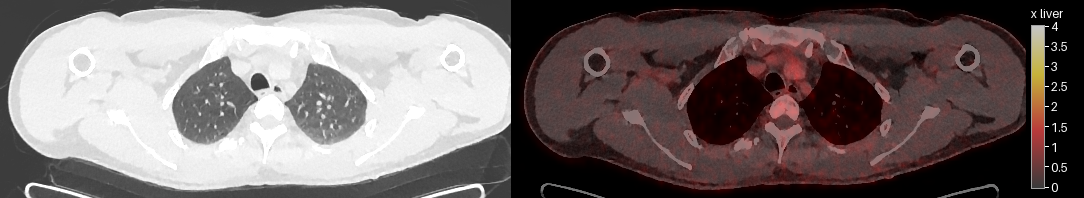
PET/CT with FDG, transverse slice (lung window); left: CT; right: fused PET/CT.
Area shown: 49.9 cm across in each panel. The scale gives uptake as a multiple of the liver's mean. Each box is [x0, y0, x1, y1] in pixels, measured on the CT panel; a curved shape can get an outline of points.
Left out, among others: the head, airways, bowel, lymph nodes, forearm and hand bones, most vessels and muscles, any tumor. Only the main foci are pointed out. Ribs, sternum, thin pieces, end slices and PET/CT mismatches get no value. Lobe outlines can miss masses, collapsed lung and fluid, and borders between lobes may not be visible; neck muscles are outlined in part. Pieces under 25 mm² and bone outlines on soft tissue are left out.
Thoracic level.
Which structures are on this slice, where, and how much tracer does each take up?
Left upper lobe, [286, 61, 368, 145], mean uptake 0.3 times the liver's. The right upper lobe is at [171, 55, 257, 145], mean uptake 0.2 times the liver's. Left deep back muscles, [271, 136, 302, 166], mean uptake 0.4 times the liver's. The right deep back muscles are at [233, 138, 261, 166], mean uptake 0.3 times the liver's. Left clavicle at [292, 44, 297, 53]. The left humerus is at [441, 44, 465, 71], mean uptake 0.2 times the liver's. Right humerus [68, 48, 94, 76]: mean uptake 0.2 times the liver's. The left scapula is at outline 412,107 422,107 422,116 409,120 388,145 363,162 357,163 363,155 379,149 397,133. Right scapula: outline 115,111 124,112 139,140 158,157 173,163 176,168 171,168 155,159 127,126 112,122 109,119 109,112. Sternum at [237, 25, 298, 45]. Vertebrae (parts of two levels), [254, 95, 283, 119] and outline 251,124 259,126 266,132 273,132 278,126 286,129 274,138 268,149 265,163 263,163 263,141 252,131 and [238, 135, 247, 145], mean uptake 0.9 times the liver's. The right ribs are at [199, 30, 231, 66] and [162, 82, 178, 108] and [168, 130, 184, 148] and [216, 136, 235, 151]. The left ribs are at [311, 39, 338, 68] and [360, 81, 373, 98] and [367, 119, 375, 134] and [308, 144, 333, 154].